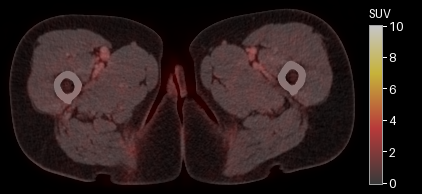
FDG PET/CT, axial slice; fused image.
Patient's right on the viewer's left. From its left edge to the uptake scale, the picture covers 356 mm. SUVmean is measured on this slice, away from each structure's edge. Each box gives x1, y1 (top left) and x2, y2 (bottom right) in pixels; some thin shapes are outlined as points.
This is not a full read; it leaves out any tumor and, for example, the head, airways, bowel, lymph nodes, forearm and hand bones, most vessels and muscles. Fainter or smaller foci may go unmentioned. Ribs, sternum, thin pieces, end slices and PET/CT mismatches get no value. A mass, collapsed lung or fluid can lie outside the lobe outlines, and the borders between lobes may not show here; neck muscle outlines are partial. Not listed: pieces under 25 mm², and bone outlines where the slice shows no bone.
Upper thighs.
Left gluteus maximus x1=239 y1=107 x2=303 y2=160: SUVmean 0.6. Right gluteus maximus, x1=57 y1=119 x2=123 y2=163, SUVmean 0.6. Left femur, x1=278 y1=61 x2=305 y2=93, SUVmean 0.7. Right femur x1=54 y1=71 x2=80 y2=102: SUVmean 0.7.